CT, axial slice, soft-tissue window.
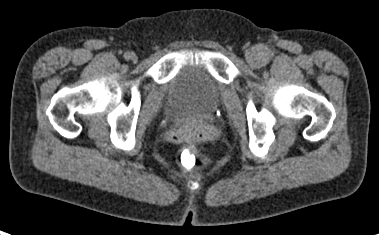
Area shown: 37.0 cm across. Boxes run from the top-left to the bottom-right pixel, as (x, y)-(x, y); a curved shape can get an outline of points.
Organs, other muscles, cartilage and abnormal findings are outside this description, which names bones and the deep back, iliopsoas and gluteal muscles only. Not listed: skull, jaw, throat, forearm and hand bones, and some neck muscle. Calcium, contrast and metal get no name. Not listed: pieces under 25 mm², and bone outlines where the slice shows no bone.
The slice passes through the pelvis.
Left ischium: (247, 101)-(274, 158). Left pubic bone at (196, 51)-(237, 83). Right acetabulum and ischium: (109, 81)-(140, 149). The right pubic bone is at (147, 51)-(191, 83). Coccyx or lowest sacrum: (190, 184)-(197, 189). The left femur is at (273, 82)-(335, 140). Right femur: (46, 76)-(121, 137). The left gluteus maximus is at (210, 134)-(348, 206). The right gluteus maximus is at (36, 136)-(174, 203). Left iliopsoas: (272, 54)-(303, 81). Right iliopsoas at (87, 53)-(120, 72).